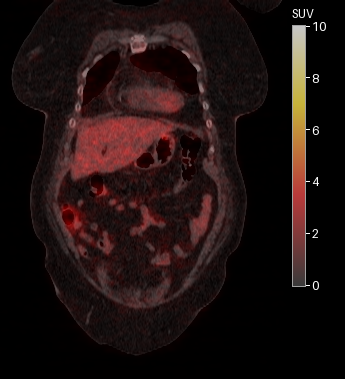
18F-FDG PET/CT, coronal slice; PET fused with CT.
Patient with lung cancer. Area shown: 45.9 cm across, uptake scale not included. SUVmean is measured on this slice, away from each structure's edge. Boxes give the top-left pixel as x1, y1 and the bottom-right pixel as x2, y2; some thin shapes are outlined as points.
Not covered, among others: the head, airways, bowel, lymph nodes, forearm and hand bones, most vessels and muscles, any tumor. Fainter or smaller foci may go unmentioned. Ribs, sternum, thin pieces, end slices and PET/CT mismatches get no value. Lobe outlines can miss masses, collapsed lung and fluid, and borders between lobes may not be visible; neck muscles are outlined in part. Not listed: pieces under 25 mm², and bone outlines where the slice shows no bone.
The plane lies in the front part of the trunk.
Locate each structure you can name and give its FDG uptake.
Structures:
Liver: x1=70 y1=116 x2=172 y2=179; SUVmean 2.4
Right middle lobe: x1=83 y1=75 x2=111 y2=102; SUVmean 0.5
Left upper lobe: x1=130 y1=47 x2=197 y2=93; SUVmean 0.4
Right upper lobe: x1=87 y1=53 x2=117 y2=80; SUVmean 0.3
Stomach: x1=133 y1=133 x2=174 y2=170; SUVmean 1.0
Myocardium: x1=165 y1=90 x2=184 y2=110
Right ventricle: x1=122 y1=79 x2=172 y2=112; SUVmean 1.1
Sternum: x1=130 y1=36 x2=146 y2=52
Right ribs: x1=93 y1=56 x2=100 y2=61 and x1=82 y1=68 x2=87 y2=76 and x1=78 y1=86 x2=81 y2=95 and x1=75 y1=103 x2=80 y2=110 and x1=69 y1=118 x2=74 y2=127
Left ribs: x1=182 y1=51 x2=189 y2=57 and x1=194 y1=64 x2=199 y2=70 and x1=199 y1=84 x2=203 y2=91 and x1=203 y1=101 x2=207 y2=108 and x1=206 y1=120 x2=210 y2=127 and x1=210 y1=146 x2=213 y2=151